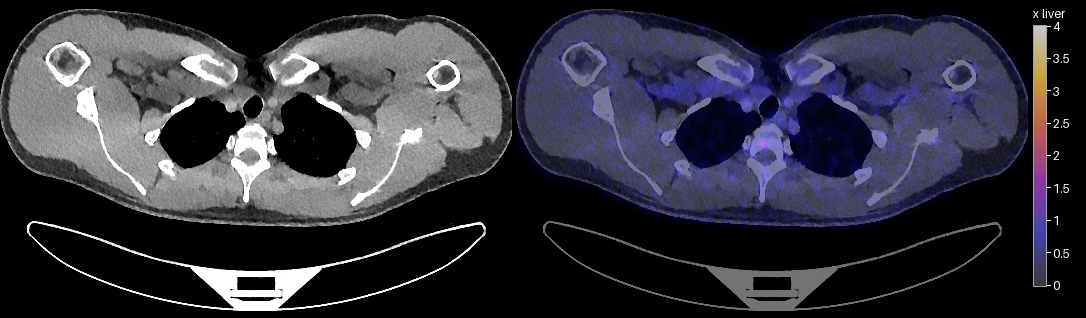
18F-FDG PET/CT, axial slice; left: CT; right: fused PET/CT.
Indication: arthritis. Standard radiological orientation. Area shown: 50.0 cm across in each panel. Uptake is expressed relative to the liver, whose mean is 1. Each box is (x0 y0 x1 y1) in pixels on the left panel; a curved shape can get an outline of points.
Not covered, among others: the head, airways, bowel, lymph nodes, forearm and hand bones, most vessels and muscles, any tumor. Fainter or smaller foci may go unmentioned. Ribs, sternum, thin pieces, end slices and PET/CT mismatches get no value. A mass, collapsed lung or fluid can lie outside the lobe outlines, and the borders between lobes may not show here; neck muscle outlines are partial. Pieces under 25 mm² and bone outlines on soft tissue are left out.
Chest.
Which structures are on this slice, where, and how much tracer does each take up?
Structures:
Left upper lobe: (273 93 357 177); mean uptake 0.3 times the liver's
Right upper lobe: (158 98 244 167); mean uptake 0.2 times the liver's
Left deep back muscles: (252 171 287 202); mean uptake 0.4 times the liver's
Right deep back muscles: (208 166 242 199); mean uptake 0.3 times the liver's
Left clavicle: (272 53 317 84); mean uptake 0.6 times the liver's
Right clavicle: (183 55 237 84); mean uptake 0.6 times the liver's
Left humerus: (428 59 460 89); mean uptake 0.3 times the liver's
Right humerus: (46 41 88 84); mean uptake 0.3 times the liver's
Left scapula: outline 416,128 421,128 420,138 401,148 389,177 360,203 353,204 356,196 367,193 384,180 398,154 405,131
Right scapula: outline 86,89 90,90 109,156 144,193 112,165 98,131 78,114 79,95; mean uptake 0.3 times the liver's
Vertebrae (parts of two levels): (241 125 263 132) and (235 133 266 157) and outline 233,159 247,168 252,168 259,162 269,164 268,169 258,173 249,184 246,203 242,200 244,184 241,176 230,164; mean uptake 0.8 times the liver's
Right ribs: (171 97 194 113) and (144 129 159 144) and (226 137 234 147) and (158 160 173 175)
Left ribs: (315 96 340 112) and (357 131 370 147) and (268 140 276 154) and (338 168 354 184)